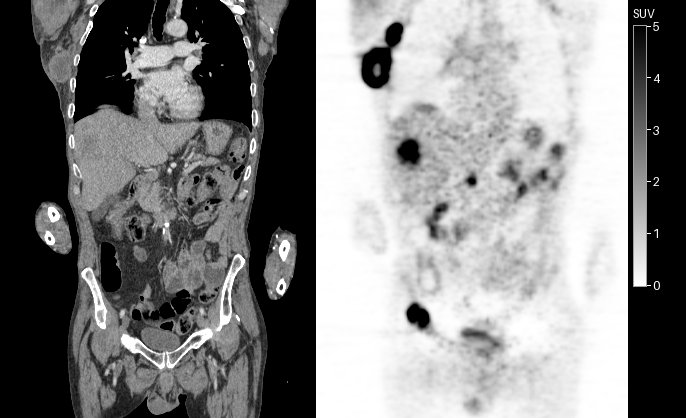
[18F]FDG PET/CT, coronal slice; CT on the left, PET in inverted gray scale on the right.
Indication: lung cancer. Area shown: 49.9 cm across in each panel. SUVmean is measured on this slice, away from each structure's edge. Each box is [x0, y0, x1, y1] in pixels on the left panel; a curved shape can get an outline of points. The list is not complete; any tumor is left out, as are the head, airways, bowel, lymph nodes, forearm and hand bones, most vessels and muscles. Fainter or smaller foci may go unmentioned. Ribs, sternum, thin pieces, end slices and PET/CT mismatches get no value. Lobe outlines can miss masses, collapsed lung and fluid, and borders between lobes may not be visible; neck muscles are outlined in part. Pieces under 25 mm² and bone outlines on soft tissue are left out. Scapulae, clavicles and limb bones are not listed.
The plane lies in the middle of the trunk.
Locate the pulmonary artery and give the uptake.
At [133, 41, 191, 67]; SUVmean about 1.5.
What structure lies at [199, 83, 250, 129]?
Left lower lobe, SUVmean about 0.2.
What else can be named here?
Left gluteus medius: [239, 275, 253, 319]; SUVmean about 0.4
Right gluteus minimus: [82, 284, 91, 319]
Right upper lobe: [77, 0, 152, 72]; SUVmean about 0.4
Right iliopsoas: outline 103,297 114,308 120,328 111,342 109,358 104,362 100,362 94,356 94,350 108,343 107,312; SUVmean about 0.7
Left iliac or femoral vein: [196, 312, 203, 326]
Inferior vena cava: [138, 102, 157, 124]; SUVmean about 1.1
Aorta: [166, 19, 187, 35] and [163, 218, 168, 239]; SUVmean about 1.3
Portal and splenic vein: [182, 160, 201, 174] and [132, 158, 149, 167]
Left atrium: [146, 68, 187, 104]; SUVmean about 1.3
Right atrium: [138, 84, 157, 108]; SUVmean about 1.1
Right iliac or femoral vein: [122, 315, 128, 328]
Left gluteus minimus: outline 236,278 240,282 239,309 248,319 249,326 244,324 243,319 233,306 232,284; SUVmean about 0.4
Left hip bone: outline 237,253 243,258 243,264 232,278 231,289 229,290 231,313 227,322 219,323 223,285 232,264 232,259 and outline 204,327 209,327 212,330 212,336 205,339 198,347 188,349 169,368 166,364 167,352 180,346 193,332; SUVmean about 0.9
Myocardium: [169, 86, 203, 118]; SUVmean about 1.3
Right middle lobe: [74, 66, 134, 118]; SUVmean about 0.5
Pancreas: [138, 182, 158, 209] and [193, 154, 218, 165]; SUVmean about 1.1
Stomach: [202, 121, 231, 154]; SUVmean about 2.1
Liver: [74, 106, 199, 210]; SUVmean about 1.5
Gallbladder: [92, 194, 118, 219]
Right ribs: [90, 4, 97, 15] and [80, 29, 89, 43] and [74, 54, 79, 63] and [70, 78, 75, 91] and [68, 103, 73, 116] and [68, 134, 73, 147] and [73, 163, 79, 175]
Left iliac or femoral artery: [200, 307, 203, 313]
Left upper lobe: [181, 0, 249, 101]; SUVmean about 0.3
Right lower lobe: [86, 86, 133, 114]; SUVmean about 0.5
Left ribs: [220, 0, 228, 5] and [235, 15, 241, 23] and [243, 36, 249, 47] and [247, 60, 252, 70] and [250, 83, 255, 95] and [251, 109, 257, 125] and [250, 138, 255, 152] and [244, 166, 249, 178]
Right iliac or femoral artery: [120, 308, 123, 316]
Left ventricle: [172, 91, 192, 110]; SUVmean about 1.4
Right hip bone: outline 85,267 89,267 92,270 105,308 105,328 100,328 96,323 93,293 89,284 82,277 82,270 and outline 122,334 128,334 130,337 140,340 152,351 162,353 163,367 159,368 140,352 132,352 124,346 121,341; SUVmean about 1.1 away from the focus
Left iliopsoas: [205, 293, 220, 326] and [216, 336, 235, 358]; SUVmean about 0.2
An area of increased uptake lies in the chest, right of the midline, next to the right upper lobe, covering [44, 21, 86, 88]; peak over SUV 5, where the scale ends. A focus of increased uptake lies at the edge of the right hip bone, at [91, 303, 112, 327]; peak over SUV 5, where the scale ends.
There is also increased uptake at [119, 204, 128, 212], [225, 171, 228, 177] and [115, 225, 118, 231] (highest among them: peak over SUV 5, where the scale ends), outside the named organs. Uptake is also increased at [81, 139, 103, 163] and [151, 176, 159, 184] (highest among them: peak over SUV 5, where the scale ends).